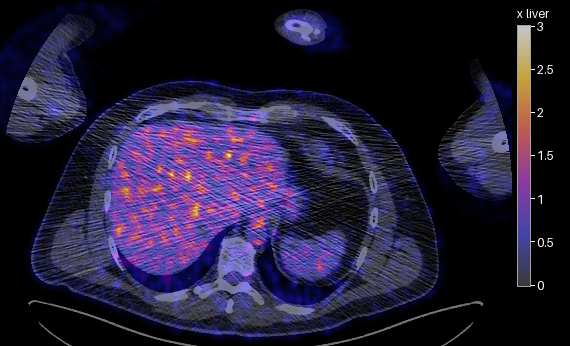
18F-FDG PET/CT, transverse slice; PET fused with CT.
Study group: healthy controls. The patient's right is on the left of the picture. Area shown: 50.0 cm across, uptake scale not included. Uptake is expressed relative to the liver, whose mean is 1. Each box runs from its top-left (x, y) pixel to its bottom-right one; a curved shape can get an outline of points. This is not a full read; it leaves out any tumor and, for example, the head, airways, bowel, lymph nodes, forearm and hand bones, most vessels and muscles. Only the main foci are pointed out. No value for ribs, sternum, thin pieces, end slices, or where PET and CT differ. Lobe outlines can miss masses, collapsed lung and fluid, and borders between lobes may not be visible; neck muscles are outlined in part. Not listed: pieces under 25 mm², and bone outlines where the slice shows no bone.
Level of the lung bases and upper abdomen.
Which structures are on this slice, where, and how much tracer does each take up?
The liver is at (112, 121) to (287, 272), here 1.1 times the whole liver's mean. The left lower lobe is at outline (269, 239) (275, 263) (288, 279) (301, 284) (326, 285) (346, 278) (334, 292) (312, 304) (295, 304) (278, 298) (265, 286) (258, 267) (258, 259), mean uptake 0.3 times the liver's. Right lower lobe, outline (230, 225) (234, 227) (221, 237) (208, 270) (191, 286) (174, 292) (159, 292) (144, 286) (130, 275) (120, 256) (123, 254) (147, 273) (175, 273) (194, 262) (213, 237), mean uptake 0.5 times the liver's. Spleen, (282, 231) to (341, 276), mean uptake 0.7 times the liver's. Aorta, (245, 222) to (266, 244), mean uptake 0.8 times the liver's. The inferior vena cava is at (221, 211) to (237, 223). The left deep back muscles are at (235, 296) to (279, 322), mean uptake 0.2 times the liver's. Right deep back muscles, (180, 292) to (225, 315), mean uptake 0.2 times the liver's. The left humerus is at (491, 132) to (508, 152), mean uptake 0.3 times the liver's. Right humerus, (18, 77) to (37, 100), mean uptake 0.2 times the liver's. Sternum: (231, 108) to (262, 121). Vertebrae (parts of two levels) (217, 239) to (254, 275) and outline (218, 279) (231, 286) (241, 282) (248, 283) (262, 297) (262, 302) (260, 304) (250, 293) (242, 290) (231, 293) (218, 288) (205, 298) (198, 295) (201, 286) and (226, 300) to (233, 311): mean uptake 0.5 times the liver's. The right ribs are at (138, 102) to (178, 119) and (109, 146) to (116, 165) and (104, 191) to (110, 210) and (109, 235) to (120, 267) and (193, 287) to (200, 292) and (155, 291) to (189, 301). The left ribs are at (331, 120) to (356, 142) and (369, 171) to (376, 191) and (371, 208) to (377, 225) and (357, 246) to (367, 268) and (277, 305) to (314, 313).